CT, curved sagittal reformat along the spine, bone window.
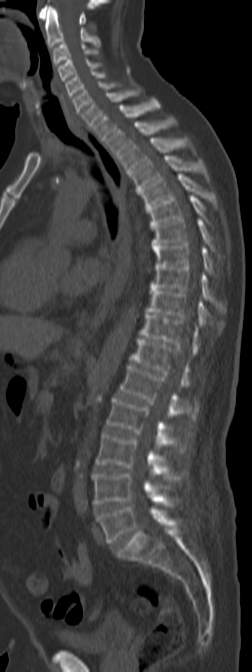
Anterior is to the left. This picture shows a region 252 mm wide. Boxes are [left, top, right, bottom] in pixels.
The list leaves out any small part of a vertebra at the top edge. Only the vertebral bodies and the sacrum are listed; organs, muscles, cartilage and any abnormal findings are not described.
The C1 vertebra is at [39, 6, 47, 17] (anterior arch). The C2 vertebra is at [45, 6, 63, 47] (with the dens). C3: [53, 46, 69, 61]. The C4 vertebra is at [59, 63, 73, 77]. C5: [65, 79, 81, 92]. C6: [73, 92, 90, 106]. The C7 vertebra is at [83, 106, 100, 122]. T1 at [96, 119, 114, 136]. T2 at [107, 133, 128, 152]. T3: [121, 148, 143, 168]. The T4 vertebra is at [132, 164, 156, 186]. T5 at [141, 181, 168, 203]. The T6 vertebra is at [149, 201, 181, 221]. T7 at [155, 222, 187, 242]. The T8 vertebra is at [155, 246, 188, 266]. T9: [157, 267, 188, 289]. T10 at [151, 291, 185, 314]. T11 at [144, 315, 182, 341]. T12: [136, 340, 174, 371]. L1: [122, 367, 161, 399]. L2: [108, 400, 147, 430]. L3 at [98, 437, 135, 464]. L4 at [94, 474, 130, 502]. L5: [100, 508, 135, 539]. Sacrum and coccyx at [116, 528, 213, 653].